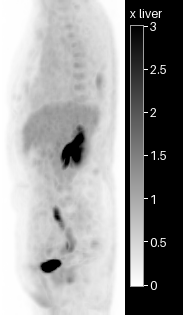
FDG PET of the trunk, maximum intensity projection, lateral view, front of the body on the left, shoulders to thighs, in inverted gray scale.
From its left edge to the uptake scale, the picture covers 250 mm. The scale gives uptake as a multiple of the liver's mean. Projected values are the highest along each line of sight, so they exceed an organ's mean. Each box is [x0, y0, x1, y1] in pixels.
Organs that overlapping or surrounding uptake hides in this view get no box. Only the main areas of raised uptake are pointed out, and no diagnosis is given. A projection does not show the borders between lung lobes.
Liver, [21, 100, 100, 188], projected value about 1.1 x the liver's mean. Urinary bladder, [37, 257, 62, 275], peak above 3 times the liver's mean, the top of the scale. Kidney region [59, 117, 90, 175]: peak above 3 times the liver's mean, the top of the scale.
Further increased uptake at [54, 209, 60, 220] (peak above 3 times the liver's mean, the top of the scale) lies outside the named organs, though on this projection it may overlap them.